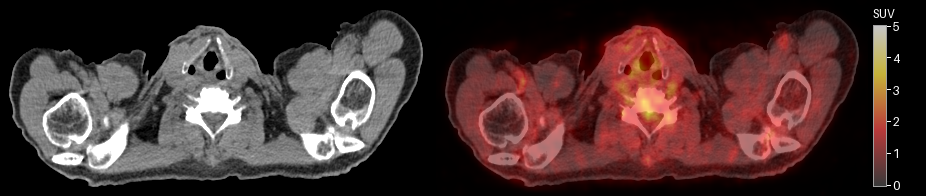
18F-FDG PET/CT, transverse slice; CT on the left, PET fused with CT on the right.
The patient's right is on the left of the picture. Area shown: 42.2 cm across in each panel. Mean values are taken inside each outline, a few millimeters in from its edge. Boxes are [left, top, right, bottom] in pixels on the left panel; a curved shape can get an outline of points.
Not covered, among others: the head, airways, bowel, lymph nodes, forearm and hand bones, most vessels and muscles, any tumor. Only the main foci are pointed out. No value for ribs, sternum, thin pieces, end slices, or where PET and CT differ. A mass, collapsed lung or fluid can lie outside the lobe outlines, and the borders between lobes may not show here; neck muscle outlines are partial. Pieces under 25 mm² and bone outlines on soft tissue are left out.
Lower neck.
Anatomy and uptake:
Left deep back muscles (part): [219, 126, 244, 153]; SUVmean 1.3
Right deep back muscles (part): [174, 124, 203, 153]; SUVmean 1.4
Left clavicle: [300, 130, 334, 158]; SUVmean 1.1
Right clavicle: [87, 122, 128, 167]; SUVmean 1.0
Left humerus: [331, 70, 374, 129]; SUVmean 1.1
Right humerus: [43, 93, 92, 148]; SUVmean 0.7
Left scapula: [330, 128, 363, 152]; SUVmean 1.1
Right scapula: [53, 150, 82, 164] and [78, 144, 87, 150]
Cervical vertebrae (parts of two levels): outline 202,89 224,90 231,101 239,97 232,106 234,110 244,106 239,112 238,122 225,125 213,139 203,125 187,119 187,115 201,118 213,134 227,119 226,111 196,111 185,106 195,109 199,101 190,97 199,98 and [187, 110, 199, 116]; SUVmean 2.4